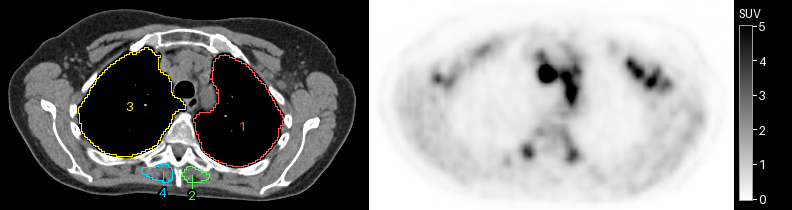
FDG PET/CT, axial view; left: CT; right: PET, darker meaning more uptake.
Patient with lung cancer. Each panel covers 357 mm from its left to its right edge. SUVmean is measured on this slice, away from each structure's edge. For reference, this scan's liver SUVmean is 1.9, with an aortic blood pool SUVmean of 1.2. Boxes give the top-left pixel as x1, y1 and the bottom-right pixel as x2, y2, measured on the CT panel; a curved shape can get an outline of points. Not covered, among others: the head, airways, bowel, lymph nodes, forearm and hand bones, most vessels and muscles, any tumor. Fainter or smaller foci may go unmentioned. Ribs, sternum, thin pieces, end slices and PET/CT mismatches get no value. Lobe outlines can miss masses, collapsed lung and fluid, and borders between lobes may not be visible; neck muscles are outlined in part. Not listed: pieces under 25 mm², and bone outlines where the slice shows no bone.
The slice passes through the chest.
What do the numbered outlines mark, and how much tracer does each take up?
1: left upper lobe, SUVmean 0.4 away from the focus, well below the liver
2: left deep back muscles, SUVmean 0.6
3: right upper lobe, SUVmean 0.4, well below the liver
4: right deep back muscles, SUVmean 0.7
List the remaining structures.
Left scapula: outline 312,118 318,118 319,122 316,127 306,132 300,153 284,175 286,184 273,186 261,192 264,187 275,182 293,160 302,143 304,124
Right scapula: outline 42,100 54,106 54,124 57,135 75,163 90,177 89,180 70,171 71,158 58,141 53,130 52,115 41,106
Sternum: x1=157 y1=29 x2=212 y2=48
Vertebrae (parts of two levels): x1=166 y1=114 x2=194 y2=145 and outline 167,146 171,147 176,163 180,163 187,149 191,149 196,158 208,164 209,169 199,168 188,160 180,165 172,163 171,160 147,165 147,160 161,154 and x1=175 y1=167 x2=180 y2=185; SUVmean 1.6
Right ribs: x1=130 y1=37 x2=145 y2=51 and x1=82 y1=75 x2=95 y2=91 and x1=70 y1=106 x2=77 y2=117 and x1=72 y1=123 x2=80 y2=137 and outline 163,140 163,149 147,160 127,160 105,165 89,154 89,150 97,150 110,157 132,158 154,149
Left ribs: x1=226 y1=40 x2=251 y2=65 and x1=269 y1=87 x2=283 y2=103 and x1=284 y1=115 x2=291 y2=126 and x1=278 y1=134 x2=288 y2=148 and outline 195,143 208,158 233,169 248,167 262,160 268,162 260,171 252,174 221,171 211,167 195,153
A focus of increased uptake lies in the chest, near the midline, next to the left upper lobe and the right upper lobe, at x1=167 y1=52 x2=212 y2=104; peak above SUV 5, the top of the scale. There is a focus of increased uptake in the chest, left of the midline (peak above SUV 5, the top of the scale), at x1=257 y1=58 x2=301 y2=90. There is a focus of increased uptake in the chest, right of the midline, next to a right rib (peak SUV 4.0 in this picture), at x1=64 y1=74 x2=82 y2=85. There is a focus of increased uptake at the edge of the left upper lobe (peak SUV 3.7 in this picture), at x1=200 y1=146 x2=208 y2=157.